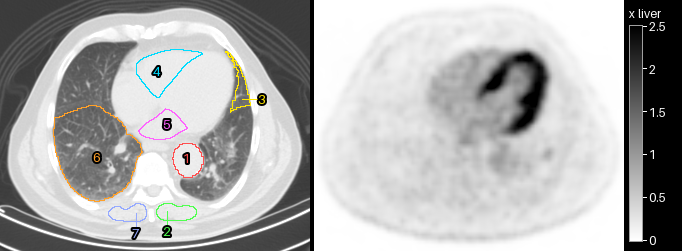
PET/CT with FDG, transverse slice (lung window); left: CT; right: PET, darker meaning more uptake.
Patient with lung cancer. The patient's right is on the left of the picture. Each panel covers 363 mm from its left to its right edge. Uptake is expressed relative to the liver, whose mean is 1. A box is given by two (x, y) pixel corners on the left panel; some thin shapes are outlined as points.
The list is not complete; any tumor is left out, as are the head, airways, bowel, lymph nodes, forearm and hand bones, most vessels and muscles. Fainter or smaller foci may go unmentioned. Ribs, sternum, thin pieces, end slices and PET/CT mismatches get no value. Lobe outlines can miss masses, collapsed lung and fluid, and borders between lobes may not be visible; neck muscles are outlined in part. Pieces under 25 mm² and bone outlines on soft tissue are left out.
Chest.
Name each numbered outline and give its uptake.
1: aorta, mean uptake 0.8 times the liver's
2: left deep back muscles, mean uptake 0.4 times the liver's
3: left upper lobe
4: right ventricle, mean uptake 0.8 times the liver's
5: left atrium, mean uptake 0.9 times the liver's
6: right lower lobe, mean uptake 0.4 times the liver's
7: right deep back muscles, mean uptake 0.3 times the liver's
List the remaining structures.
Left lower lobe: (181, 106)-(253, 201); mean uptake 0.4 times the liver's
Right middle lobe: (55, 42)-(136, 116); mean uptake 0.2 times the liver's
Myocardium: outline (203, 54) (214, 54) (225, 61) (231, 74) (231, 90) (218, 120) (208, 129) (193, 133) (188, 128) (204, 122) (221, 99) (224, 78) (220, 67) (212, 60) (204, 60) (191, 71) (180, 89) (162, 101) (160, 97) (182, 69); over 2.5 x liver, where the scale ends
Right atrium: (110, 71)-(157, 123); mean uptake 0.8 times the liver's
Left ventricle: (162, 61)-(223, 127); mean uptake 1.2 times the liver's
Sternum: (143, 28)-(159, 38)
Vertebrae (parts of three levels): (139, 153)-(165, 167) and (136, 169)-(168, 185) and (161, 188)-(167, 193) and (133, 193)-(172, 204) and (149, 209)-(153, 220)
Right ribs: (58, 58)-(69, 79) and (47, 105)-(53, 128) and (49, 145)-(57, 172) and (74, 197)-(99, 209)
Left ribs: (224, 45)-(244, 70) and (251, 94)-(257, 114) and (251, 129)-(258, 154) and outline (243, 175) (245, 175) (245, 179) (242, 186) (227, 203) (216, 208) (209, 206) (222, 200) and (168, 180)-(178, 194)